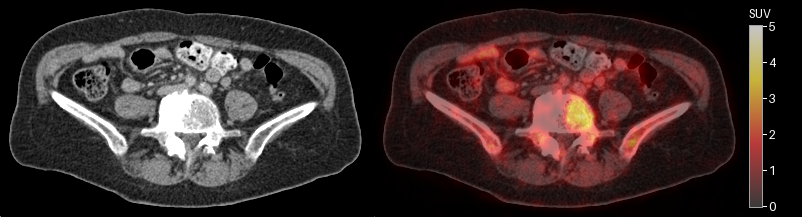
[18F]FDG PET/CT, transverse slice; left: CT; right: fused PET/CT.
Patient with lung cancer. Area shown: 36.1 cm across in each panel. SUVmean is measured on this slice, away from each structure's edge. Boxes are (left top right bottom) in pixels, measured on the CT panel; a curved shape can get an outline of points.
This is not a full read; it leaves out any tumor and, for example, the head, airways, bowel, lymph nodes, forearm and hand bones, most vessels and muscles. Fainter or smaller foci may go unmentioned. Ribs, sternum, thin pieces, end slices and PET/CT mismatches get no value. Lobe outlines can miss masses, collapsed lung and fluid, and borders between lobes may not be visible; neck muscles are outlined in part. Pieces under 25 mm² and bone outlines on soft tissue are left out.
Lower abdomen, at the iliac crests.
Anatomy and uptake:
- Left common iliac artery: (198 82 213 95)
- Right common iliac artery: (185 76 194 85)
- Left paraspinal muscles: (197 153 245 185); mean SUV 0.8
- Right paraspinal muscles: (126 146 184 182); mean SUV 0.6
- Right gluteus medius: (80 120 96 132)
- Left psoas muscle: (225 91 254 119); mean SUV 0.8
- Right psoas muscle: (115 94 153 116); mean SUV 0.9
- Left iliac bone: outline 309,102 316,102 310,112 277,128 254,161 246,153 246,145 255,129; mean SUV 1.8
- Right iliac bone: outline 52,89 110,123 124,137 127,150 122,155 115,155 106,137 94,125 61,107 52,98; mean SUV 1.5
- Vertebrae (parts of two levels): (142 93 239 147) and (168 145 184 158) and (205 146 213 152); mean SUV 2.0